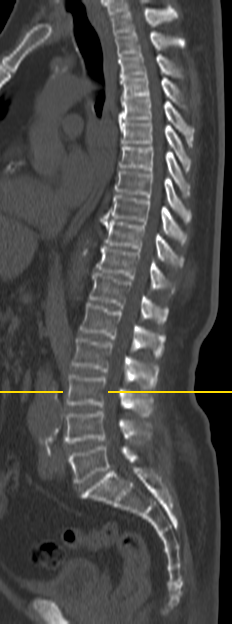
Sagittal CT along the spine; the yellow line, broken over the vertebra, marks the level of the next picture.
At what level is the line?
The line runs through the body of L3.
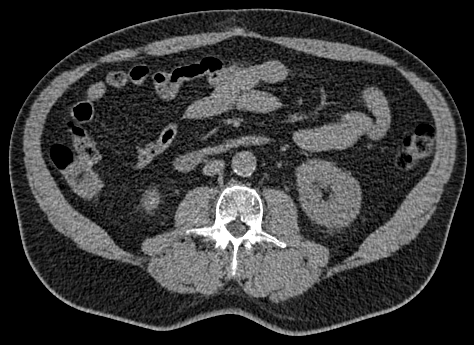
CT, axial slice, soft-tissue window.
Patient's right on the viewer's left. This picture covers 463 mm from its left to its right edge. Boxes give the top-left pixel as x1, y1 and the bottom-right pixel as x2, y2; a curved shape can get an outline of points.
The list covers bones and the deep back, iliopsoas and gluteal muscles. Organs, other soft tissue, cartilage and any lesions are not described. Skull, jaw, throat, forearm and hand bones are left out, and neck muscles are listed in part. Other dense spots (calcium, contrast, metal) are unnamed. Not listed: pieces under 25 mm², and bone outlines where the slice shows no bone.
Anatomy:
Part of L2: x1=222 y1=239 x2=227 y2=246
L3 vertebra: outline 236,185 257,193 261,202 261,231 283,242 284,246 266,238 255,241 242,238 233,261 235,245 229,238 222,238 218,244 212,235 191,231 207,229 216,223 216,205 222,192
Left deep back muscles: x1=241 y1=247 x2=315 y2=295
Right deep back muscles: x1=153 y1=239 x2=229 y2=291
Left psoas: x1=264 y1=189 x2=297 y2=234
Right psoas: x1=176 y1=187 x2=212 y2=224